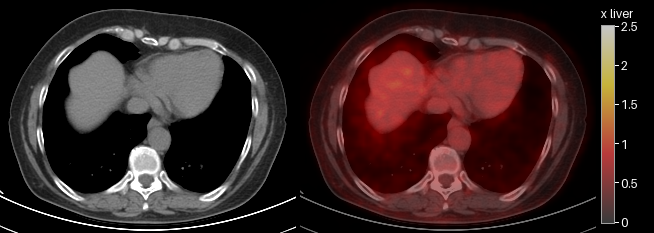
[18F]FDG PET/CT, axial slice; CT on the left, PET fused with CT on the right.
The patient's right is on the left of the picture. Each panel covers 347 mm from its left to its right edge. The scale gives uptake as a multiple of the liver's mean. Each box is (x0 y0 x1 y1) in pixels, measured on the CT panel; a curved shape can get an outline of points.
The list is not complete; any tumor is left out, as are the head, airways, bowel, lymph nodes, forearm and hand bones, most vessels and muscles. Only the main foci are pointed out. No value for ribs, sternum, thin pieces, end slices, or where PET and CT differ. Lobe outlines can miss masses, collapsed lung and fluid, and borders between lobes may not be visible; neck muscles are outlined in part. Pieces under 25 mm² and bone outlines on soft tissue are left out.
Level of the lung bases and upper abdomen.
The liver is at (71 52 122 120), here 0.8 times the whole liver's mean. The left lower lobe is at (164 60 250 192), mean uptake 0.3 times the liver's. Right lower lobe (43 71 149 192): mean uptake 0.4 times the liver's. The right middle lobe is at outline 101,34 133,44 138,55 122,61 106,48 95,48 66,70 58,70 61,63 77,47, mean uptake 0.4 times the liver's. Left upper lobe: (241 71 249 84). Myocardium at outline 205,50 213,52 221,61 222,79 219,90 201,114 191,118 180,117 168,106 167,96 189,61 198,52. Right atrium, (128 78 160 105), mean uptake 0.7 times the liver's. The left ventricle is at (184 56 216 103), mean uptake 0.7 times the liver's. The right ventricle is at (142 51 197 94), mean uptake 0.7 times the liver's. Aorta, (148 128 171 150), mean uptake 0.6 times the liver's. Inferior vena cava at (127 97 148 114). The left deep back muscles are at (150 193 191 211), mean uptake 0.3 times the liver's. The right deep back muscles are at (98 192 141 212), mean uptake 0.3 times the liver's. The sternum is at (142 38 158 44). Vertebrae (parts of three levels): (130 147 158 172) and (132 180 139 185) and (152 180 159 184) and (130 184 161 198) and (143 203 147 208). Right ribs at (55 48 70 64) and (39 86 47 106) and (37 129 43 150) and (106 172 132 192) and (55 179 83 200). Left ribs at (213 43 226 54) and (245 67 255 82) and (252 98 257 115) and (240 138 250 164) and (160 171 177 189) and (199 186 225 200).